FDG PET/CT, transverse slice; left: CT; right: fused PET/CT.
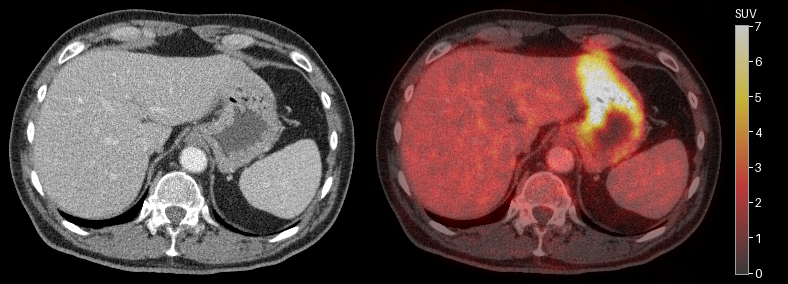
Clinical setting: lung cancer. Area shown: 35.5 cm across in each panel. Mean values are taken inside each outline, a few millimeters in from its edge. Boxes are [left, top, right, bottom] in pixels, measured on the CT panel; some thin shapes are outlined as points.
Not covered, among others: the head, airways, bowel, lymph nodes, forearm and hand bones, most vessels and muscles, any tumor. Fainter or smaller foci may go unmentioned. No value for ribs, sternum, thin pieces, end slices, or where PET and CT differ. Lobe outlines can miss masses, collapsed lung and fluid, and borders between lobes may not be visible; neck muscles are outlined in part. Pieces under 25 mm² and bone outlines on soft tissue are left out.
Level of the lung bases and upper abdomen.
Liver [33, 48, 257, 217]: mean SUV 2.1. The lower lobe of the left lung is at [215, 213, 237, 231]. Lower lobe of the right lung: outline 143,196 145,198 140,209 131,220 123,223 90,228 73,223 62,215 65,213 73,218 89,221 111,219 128,212. Spleen, [239, 139, 320, 218], mean SUV 1.7, below the liver. The stomach with its contents is at [192, 76, 279, 172], mean SUV 3.8; in or next to it: peak above the display maximum of SUV 7. Aorta [179, 147, 206, 172]: mean SUV 2.3, similar to the liver. IVC [139, 136, 163, 152]: mean SUV 1.8, similar to the liver. Left paraspinal muscles, [181, 233, 257, 260], mean SUV 0.5. The right paraspinal muscles are at [96, 227, 166, 255], mean SUV 0.6. The vertebrae (parts of two levels) are at [147, 172, 203, 232] and [167, 227, 180, 255], mean SUV 1.7. The right ribs are at [58, 44, 80, 63] and [38, 85, 45, 101] and [29, 124, 32, 141] and [32, 173, 43, 195] and [140, 201, 150, 218] and [64, 222, 88, 234]. The left ribs are at [292, 53, 311, 71] and [321, 93, 329, 107] and [330, 132, 335, 149] and [321, 178, 331, 198] and [202, 206, 210, 221] and [269, 229, 297, 241].